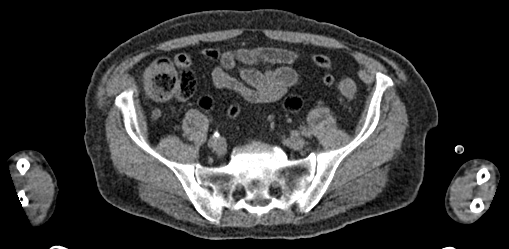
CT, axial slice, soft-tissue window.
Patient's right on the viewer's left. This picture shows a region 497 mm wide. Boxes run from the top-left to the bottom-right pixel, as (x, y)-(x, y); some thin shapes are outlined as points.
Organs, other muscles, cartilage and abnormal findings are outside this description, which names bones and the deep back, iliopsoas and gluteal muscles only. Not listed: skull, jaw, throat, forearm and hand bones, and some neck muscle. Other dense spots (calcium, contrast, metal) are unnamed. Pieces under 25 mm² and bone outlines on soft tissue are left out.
Pelvic level.
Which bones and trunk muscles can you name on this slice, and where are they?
Labeled structures:
Left ilium: outline (377, 73) (388, 76) (391, 84) (380, 96) (376, 126) (337, 164) (319, 200) (308, 211) (303, 211) (300, 199) (317, 174) (317, 156) (342, 147) (360, 132) (368, 118)
Right ilium: outline (127, 88) (133, 90) (131, 97) (137, 124) (146, 143) (172, 161) (193, 165) (194, 180) (217, 205) (217, 221) (200, 214) (174, 171) (129, 135) (123, 113) (115, 103) (117, 96)
Sacrum: (195, 150)-(314, 215)
Left deep back muscles: (266, 212)-(290, 224)
Right deep back muscles: (226, 212)-(253, 226)
Left gluteus maximus: outline (377, 170) (387, 171) (387, 181) (373, 197) (345, 207) (330, 217) (312, 218) (315, 210) (332, 196)
Right gluteus maximus: outline (137, 185) (145, 185) (177, 199) (191, 208) (199, 220) (183, 220) (144, 200) (137, 192)
Left gluteus medius: outline (391, 101) (399, 102) (405, 115) (404, 130) (393, 154) (332, 187) (341, 165) (380, 134)
Right gluteus medius: outline (112, 127) (144, 156) (173, 176) (183, 194) (172, 194) (118, 170) (112, 163) (107, 144) (107, 130)
Left gluteus minimus: (363, 105)-(385, 144)
Left iliopsoas: outline (369, 93) (371, 101) (367, 118) (347, 143) (326, 149) (309, 132) (306, 119) (315, 108) (327, 108) (338, 127) (351, 130)
Right iliopsoas: (157, 111)-(208, 161) and (141, 122)-(145, 134)